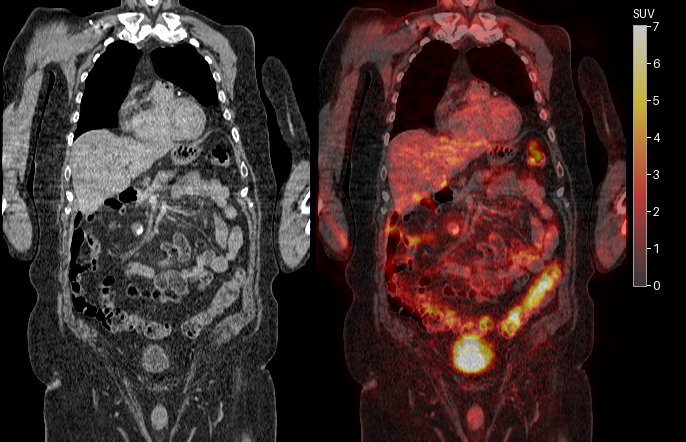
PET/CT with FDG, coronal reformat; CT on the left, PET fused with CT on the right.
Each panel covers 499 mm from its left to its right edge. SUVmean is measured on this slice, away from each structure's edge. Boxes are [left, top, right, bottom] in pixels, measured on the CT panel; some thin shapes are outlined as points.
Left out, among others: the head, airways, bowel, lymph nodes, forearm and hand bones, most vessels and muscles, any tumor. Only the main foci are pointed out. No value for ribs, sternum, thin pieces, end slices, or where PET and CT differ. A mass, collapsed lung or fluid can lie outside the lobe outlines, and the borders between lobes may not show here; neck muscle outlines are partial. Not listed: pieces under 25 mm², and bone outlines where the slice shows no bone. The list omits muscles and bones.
The plane lies in the front part of the trunk.
| Structure | Location | Uptake |
|---|---|---|
| urinary bladder | [142, 346, 167, 372] | peak above SUV 7, the top of the scale |
| liver | [70, 129, 176, 214] | SUVmean 2.1 outside the foci |
| right middle lobe | [74, 90, 126, 138] | SUVmean 0.4 |
| left upper lobe | [151, 45, 215, 106] | SUVmean 0.4 |
| right upper lobe | [85, 41, 140, 91] | SUVmean 0.4 |
| pancreas | outline 158,170 174,171 172,177 163,188 154,190 149,195 147,203 135,205 135,200 138,198 139,193 152,183 | SUVmean 0.8 |
| stomach | [171, 144, 199, 166] | SUVmean 1.0 |
| myocardium | [165, 97, 205, 139] | SUVmean 1.7 |
| right atrium | [119, 90, 134, 130] | SUVmean 1.0 |
| left ventricle | [175, 103, 199, 134] | SUVmean 1.8 |
| right ventricle | [134, 84, 178, 141] | SUVmean 1.9 |
| portal and splenic vein | [124, 161, 128, 164] | - |
| pulmonary artery | [155, 81, 161, 83] | - |
On PET there is increased uptake at [136, 335, 176, 372], in or next to the urinary bladder (peak above SUV 7, the top of the scale).
A focus of increased uptake lies in the lower chest or upper abdomen, left of the midline, at [214, 148, 224, 162]; peak SUV 5.1 in this picture. Focal uptake in the liver, at [125, 182, 129, 184]: peak SUV 4.9 in this picture. A focus of increased uptake lies in the liver, at [97, 195, 103, 198]; peak SUV 4.3 in this picture.
Further areas of uptake in the abdomen or pelvis: [186, 270, 236, 332], [163, 317, 172, 329], [110, 309, 119, 312], [95, 238, 101, 241], [130, 311, 136, 316] and [237, 270, 240, 276]; brightest of these: peak above SUV 7, the top of the scale.